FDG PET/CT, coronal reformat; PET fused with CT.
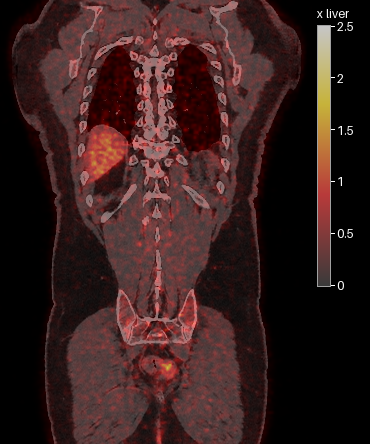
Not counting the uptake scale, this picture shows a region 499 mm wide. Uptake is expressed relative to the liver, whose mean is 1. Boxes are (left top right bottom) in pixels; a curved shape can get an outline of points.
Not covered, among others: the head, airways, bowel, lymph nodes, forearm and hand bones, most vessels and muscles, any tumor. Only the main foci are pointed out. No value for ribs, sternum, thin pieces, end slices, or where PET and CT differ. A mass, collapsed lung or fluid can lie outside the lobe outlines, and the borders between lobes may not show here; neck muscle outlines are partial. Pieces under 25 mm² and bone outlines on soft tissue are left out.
The plane lies in the back part of the trunk.
Structures:
- Liver: (85 124 123 179); mean uptake on this slice 1.0 times the whole liver's mean
- Left lower lobe: (172 50 219 149); mean uptake 0.3 times the liver's
- Right lower lobe: (87 48 135 140); mean uptake 0.3 times the liver's
- Left upper lobe: outline 189,43 195,45 202,53 205,54 207,59 206,63 188,50 183,49
- Spleen: (210 153 218 165)
- Left deep back muscles: (160 166 209 315) and (157 18 175 52); mean uptake 0.3 times the liver's
- Right deep back muscles: (106 188 154 315) and (132 16 152 52) and (135 171 140 178); mean uptake 0.2 times the liver's
- Left gluteus maximus: (173 308 237 443); mean uptake 0.2 times the liver's
- Right gluteus maximus: (71 308 145 443); mean uptake 0.2 times the liver's
- Left ilium: (179 289 195 339); mean uptake 0.6 times the liver's
- Right ilium: (116 289 134 338); mean uptake 0.5 times the liver's
- Sacrum and coccyx: (127 304 186 344) and (158 394 162 399); mean uptake 0.5 times the liver's
- Left scapula: outline 232,0 235,1 235,7 222,10 219,15 219,19 221,24 228,31 228,33 226,34 226,39 228,40 229,48 234,56 235,63 240,65 239,78 237,83 235,84 233,82 233,56 229,52 229,49 227,48 225,42 225,31 224,28 217,22 210,8 211,6 213,8 221,8
- Right scapula: outline 98,5 100,10 95,16 92,29 88,30 83,36 78,67 76,68 76,74 72,77 69,74 70,60 75,60 79,57 81,36 93,22 93,6; mean uptake 0.5 times the liver's
- Vertebrae (parts of 15 levels): (154 30 156 37) and (135 35 142 44) and (166 38 172 47) and (149 44 158 55) and (138 54 169 69) and (140 68 151 79) and (155 68 167 82) and (157 81 165 95) and (143 83 150 97) and (158 98 167 119) and (143 99 151 117) and (142 116 170 138) and (138 139 174 157) and (165 158 172 164) and (140 159 164 175) and (144 176 146 183) and (165 176 168 183) and (147 180 165 198) and (143 193 146 202) and (166 194 170 202) and (152 203 160 217) and (142 218 145 223) and (155 226 159 239) and (156 249 160 267) and (154 270 160 284) and (154 286 158 298); mean uptake 0.4 times the liver's
- Right ribs: outline 129,36 131,36 130,42 113,45 94,59 97,51 103,46 114,44 119,39 128,38 and (130 51 137 59) and (134 68 139 75) and (87 69 95 79) and (136 84 141 93) and (83 85 91 98) and (137 100 143 109) and (80 103 87 114) and (136 116 142 125) and (80 121 85 133) and (132 135 139 148) and (77 145 83 155) and (129 155 136 165) and (80 171 87 185) and outline 133,184 135,185 135,189 129,195 128,198 122,201 118,207 123,196 130,186 and (86 195 91 205) and (100 211 111 222)
- Left ribs: (173 38 187 44) and (202 43 215 53) and (169 51 176 59) and (211 61 220 69) and (166 69 173 75) and (214 76 222 87) and (166 84 171 92) and (218 93 225 104) and (166 99 172 108) and (221 113 227 125) and (168 116 174 127) and (222 135 228 149) and (171 135 178 143) and (176 154 185 164) and (221 159 228 170) and (216 181 223 193) and outline 183,185 189,186 201,196 208,205 208,208 204,208 201,204 197,204 191,195 183,188